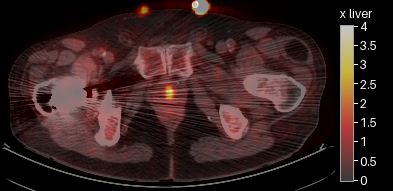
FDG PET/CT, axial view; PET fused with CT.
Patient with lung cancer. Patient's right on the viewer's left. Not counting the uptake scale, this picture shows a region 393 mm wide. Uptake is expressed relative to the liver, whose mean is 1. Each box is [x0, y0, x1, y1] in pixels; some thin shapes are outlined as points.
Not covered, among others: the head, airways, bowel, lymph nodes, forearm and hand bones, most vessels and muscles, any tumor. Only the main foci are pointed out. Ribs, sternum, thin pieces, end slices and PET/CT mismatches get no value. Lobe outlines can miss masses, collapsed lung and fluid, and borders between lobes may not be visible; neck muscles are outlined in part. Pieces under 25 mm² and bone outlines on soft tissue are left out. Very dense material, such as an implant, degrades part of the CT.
Pelvic level.
| Structure | Location | Uptake |
|---|---|---|
| left femoral artery | [226, 39, 234, 47] | - |
| right femoral artery | [94, 50, 104, 56] | - |
| left femoral vein | [215, 41, 226, 52] | - |
| right femoral vein | [104, 52, 113, 61] | - |
| left gluteus maximus | [192, 124, 270, 161] | mean uptake 0.3 times the liver's |
| right gluteus maximus | outline 48,126 59,127 70,136 102,151 123,151 144,146 150,154 141,161 112,161 91,156 60,144 50,134 | mean uptake 0.3 times the liver's |
| left iliopsoas | [239, 45, 265, 69] | mean uptake 0.4 times the liver's |
| right iliopsoas | [76, 56, 90, 65] | - |
| left pubic bone | [166, 43, 192, 77] | mean uptake 0.6 times the liver's |
| left ischium | [219, 105, 247, 139] | mean uptake 0.7 times the liver's |
| right hip bone | [97, 93, 120, 145] | mean uptake 0.8 times the liver's |
| right pubic bone | [134, 47, 165, 78] | mean uptake 0.7 times the liver's |
| left femur | [242, 72, 304, 111] | mean uptake 0.4 times the liver's |
| right femur | [33, 79, 86, 115] and [106, 92, 110, 99] | mean uptake 0.3 times the liver's |
There is increased uptake outside the named organs at [192, 0, 209, 14] and [141, 7, 147, 13] (highest among them: peak above 4 times the liver's mean, the top of the scale). Uptake is also increased at [165, 87, 172, 98] (peak uptake 3.4 times the liver's mean).